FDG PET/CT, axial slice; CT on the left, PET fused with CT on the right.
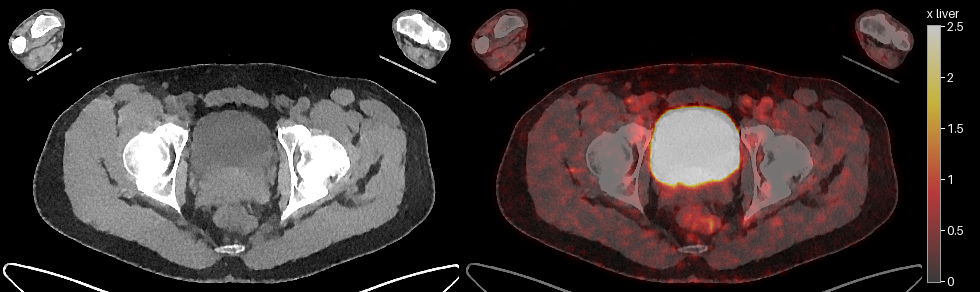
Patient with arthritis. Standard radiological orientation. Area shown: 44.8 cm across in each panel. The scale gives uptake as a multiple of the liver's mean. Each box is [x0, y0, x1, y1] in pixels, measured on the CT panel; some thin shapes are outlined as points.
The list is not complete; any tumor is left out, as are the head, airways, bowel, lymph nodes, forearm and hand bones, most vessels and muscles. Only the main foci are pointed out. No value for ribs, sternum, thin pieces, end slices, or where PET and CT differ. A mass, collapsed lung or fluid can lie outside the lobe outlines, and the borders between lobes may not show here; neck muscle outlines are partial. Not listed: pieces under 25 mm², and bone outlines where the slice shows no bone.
Pelvic level.
Urinary bladder [193, 111, 272, 168]: peak over 2.5 x liver, where the scale ends. The left external iliac or femoral artery is at [298, 98, 309, 109]. Right external iliac or femoral artery at [166, 96, 175, 106]. The left external iliac or femoral vein is at [290, 104, 301, 117]. Right external iliac or femoral vein at [173, 103, 186, 115]. Left gluteus maximus, outline 392,189 398,190 397,206 383,222 350,232 274,265 256,266 250,262 249,253 256,246 277,237 293,224 324,210 358,206 375,200, mean uptake 0.2 times the liver's. The right gluteus maximus is at outline 69,173 99,195 149,210 171,221 209,250 211,260 208,265 198,268 184,265 138,240 82,219 70,200, mean uptake 0.2 times the liver's. Left gluteus medius [358, 144, 397, 200]: mean uptake 0.3 times the liver's. The right gluteus medius is at [65, 118, 111, 195], mean uptake 0.3 times the liver's. Left gluteus minimus, [347, 132, 374, 188], mean uptake 0.3 times the liver's. Right gluteus minimus, [102, 146, 131, 186], mean uptake 0.3 times the liver's. Left iliopsoas, [309, 101, 345, 129], mean uptake 0.3 times the liver's. Right iliopsoas [126, 93, 163, 123]: mean uptake 0.3 times the liver's. The left hip bone around the acetabulum is at outline 293,125 305,126 310,132 309,139 296,146 293,161 308,180 324,186 327,193 297,208 282,220 283,211 290,201 291,174 288,155 277,138 277,128, mean uptake 0.3 times the liver's. Right hip bone around the acetabulum [136, 122, 189, 211]: mean uptake 0.3 times the liver's. Coccyx or lowest sacrum at [222, 245, 242, 253]. Left femur [297, 134, 352, 187]: mean uptake 0.1 times the liver's. Right femur, [122, 131, 169, 181], mean uptake 0.1 times the liver's.
On PET there is increased uptake at [187, 107, 275, 184], in or next to the urinary bladder (peak over 2.5 x liver, where the scale ends). The bladder's area of uptake on PET is larger than its outline on the CT.